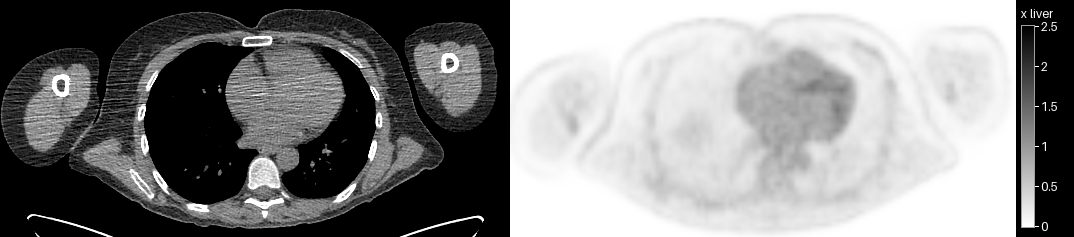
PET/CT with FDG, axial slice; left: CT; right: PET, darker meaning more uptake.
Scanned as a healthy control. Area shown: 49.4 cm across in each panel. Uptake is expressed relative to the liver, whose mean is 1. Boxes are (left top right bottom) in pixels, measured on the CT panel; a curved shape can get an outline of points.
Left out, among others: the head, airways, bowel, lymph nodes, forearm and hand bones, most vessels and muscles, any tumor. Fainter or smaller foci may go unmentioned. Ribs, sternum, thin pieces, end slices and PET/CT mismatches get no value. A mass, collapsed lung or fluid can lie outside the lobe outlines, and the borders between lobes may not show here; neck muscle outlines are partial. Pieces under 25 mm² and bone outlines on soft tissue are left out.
Thoracic level.
Anatomy and uptake:
Lower lobe of the left lung: (282 128 374 198); about 0.3 x liver
Lower lobe of the right lung: (144 111 257 204); about 0.3 x liver
Middle lobe of the right lung: (146 42 252 124); about 0.2 x liver
Upper lobe of the left lung: (319 47 375 133); about 0.2 x liver
Heart muscle: outline 320,69 340,77 344,83 345,99 336,118 323,130 312,133 306,126 329,110 335,98 334,85 328,79 321,79 302,91 288,88 288,85; about 1.2 x liver
Left atrium: (249 109 302 144); about 0.8 x liver
Right atrium: (224 60 268 119); about 0.8 x liver
Left ventricle: (278 80 334 125); about 0.9 x liver
Right ventricle: (263 48 322 87); about 0.8 x liver
Aorta: (276 148 300 172); about 0.8 x liver
Left paraspinal muscles: (271 203 316 219); about 0.3 x liver
Right paraspinal muscles: (221 205 260 221); about 0.3 x liver
Left humerus: (441 53 458 72); about 0.3 x liver
Right humerus: (52 74 69 96); about 0.3 x liver
Right scapula: (130 170 153 197)
Sternum: (242 36 272 46)
Vertebrae (parts of two levels): (248 159 279 188) and (246 199 282 208) and (263 211 267 216); about 0.6 x liver
Right ribs: (146 71 157 88) and (138 105 145 119) and (141 134 148 153) and (154 171 168 193) and (188 203 208 212)
Left ribs: (340 49 362 67) and (371 86 377 99) and (375 112 380 125) and (369 140 376 159) and (335 183 354 201)